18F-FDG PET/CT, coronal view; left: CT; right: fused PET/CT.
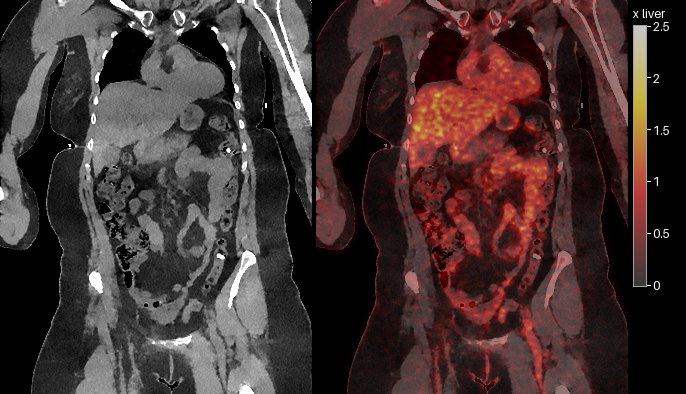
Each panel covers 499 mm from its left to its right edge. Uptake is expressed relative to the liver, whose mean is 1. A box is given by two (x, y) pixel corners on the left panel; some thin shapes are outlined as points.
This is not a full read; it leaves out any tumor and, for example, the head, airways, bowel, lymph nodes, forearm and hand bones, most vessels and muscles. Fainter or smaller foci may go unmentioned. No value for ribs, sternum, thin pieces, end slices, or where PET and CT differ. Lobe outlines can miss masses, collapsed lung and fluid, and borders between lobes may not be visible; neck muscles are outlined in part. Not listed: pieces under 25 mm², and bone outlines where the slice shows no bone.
The plane lies in the front part of the trunk.
[{"structure": "gallbladder", "location": "(105, 146)-(118, 164)", "uptake": "mean uptake 0.6 times the liver's"}, {"structure": "liver", "location": "(93, 80)-(189, 175)", "uptake": "here 1.0 times the whole liver's mean"}, {"structure": "right middle lobe", "location": "(99, 59)-(139, 89)", "uptake": "mean uptake 0.2 times the liver's"}, {"structure": "left upper lobe", "location": "outline (196, 26) (213, 31) (215, 39) (224, 50) (225, 58) (231, 68) (230, 78) (234, 89) (231, 99) (229, 78) (222, 66) (206, 54) (194, 49) (192, 45) (182, 42) (179, 38) (186, 31)", "uptake": "mean uptake 0.2 times the liver's"}, {"structure": "right upper lobe", "location": "(104, 28)-(151, 63)", "uptake": "mean uptake 0.2 times the liver's"}, {"structure": "pancreas", "location": "(161, 133)-(190, 157)", "uptake": "mean uptake 0.5 times the liver's"}, {"structure": "stomach", "location": "(180, 103)-(204, 129) and (140, 136)-(164, 158)", "uptake": "mean uptake 0.6 times the liver's"}, {"structure": "myocardium", "location": "(188, 61)-(223, 94)", "uptake": "mean uptake 0.8 times the liver's"}, {"structure": "right atrium", "location": "(141, 56)-(164, 84)", "uptake": "mean uptake 0.8 times the liver's"}, {"structure": "left ventricle", "location": "(197, 68)-(219, 90)", "uptake": "mean uptake 0.9 times the liver's"}, {"structure": "right ventricle", "location": "(157, 49)-(196, 94)", "uptake": "mean uptake 0.8 times the liver's"}, {"structure": "left external iliac or femoral artery", "location": "(209, 310)-(215, 325)"}, {"structure": "left external iliac or femoral vein", "location": "(207, 319)-(215, 340)", "uptake": "mean uptake 0.8 times the liver's"}, {"structure": "pulmonary artery", "location": "(171, 46)-(180, 48)"}, {"structure": "left gluteus medius", "location": "(242, 266)-(263, 320)", "uptake": "mean uptake 0.2 times the liver's"}, {"structure": "left gluteus minimus", "location": "(236, 278)-(246, 310)", "uptake": "mean uptake 0.2 times the liver's"}, {"structure": "left iliopsoas", "location": "(216, 260)-(239, 344)", "uptake": "mean uptake 0.2 times the liver's"}, {"structure": "right iliopsoas", "location": "(105, 294)-(114, 320)"}, {"structure": "left ilium", "location": "outline (245, 250) (249, 250) (254, 254) (254, 263) (250, 263) (239, 276) (237, 290) (229, 307) (230, 293)", "uptake": "mean uptake 0.5 times the liver's"}, {"structure": "left pubic bone near the pubic tubercle", "location": "(173, 335)-(191, 344)"}, {"structure": "right ilium", "location": "(89, 270)-(101, 292)", "uptake": "mean uptake 0.5 times the liver's"}, {"structure": "right pubic bone near the pubic tubercle", "location": "(160, 340)-(165, 343)"}, {"structure": "left clavicle", "location": "(174, 10)-(184, 23)"}, {"structure": "right clavicle", "location": "(138, 10)-(151, 25) and (110, 0)-(127, 8)", "uptake": "mean uptake 0.4 times the liver's"}, {"structure": "left femur", "location": "(238, 383)-(254, 393)"}, {"structure": "left humerus", "location": "outline (253, 0) (279, 0) (279, 12) (286, 37) (298, 65) (302, 82) (309, 95) (311, 124) (283, 60) (283, 55) (278, 48) (271, 26) (266, 16) (255, 7)", "uptake": "mean uptake 0.3 times the liver's"}, {"structure": "right humerus", "location": "(58, 0)-(66, 5)"}, {"structure": "left scapula", "location": "(238, 0)-(243, 2)"}, {"structure": "right ribs", "location": "(129, 21)-(133, 28) and (112, 33)-(117, 38) and (102, 51)-(107, 59) and (96, 73)-(99, 82) and (94, 98)-(97, 104) and (92, 114)-(95, 123) and (87, 139)-(92, 149)"}, {"structure": "left ribs", "location": "(192, 21)-(196, 28) and (211, 28)-(217, 32) and (221, 44)-(227, 52) and (230, 61)-(234, 69) and (233, 85)-(237, 93) and (235, 101)-(239, 108) and (239, 120)-(243, 129) and (242, 144)-(245, 150) and (242, 163)-(246, 170)"}]